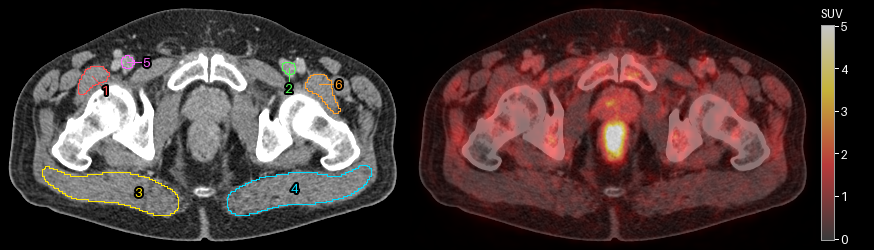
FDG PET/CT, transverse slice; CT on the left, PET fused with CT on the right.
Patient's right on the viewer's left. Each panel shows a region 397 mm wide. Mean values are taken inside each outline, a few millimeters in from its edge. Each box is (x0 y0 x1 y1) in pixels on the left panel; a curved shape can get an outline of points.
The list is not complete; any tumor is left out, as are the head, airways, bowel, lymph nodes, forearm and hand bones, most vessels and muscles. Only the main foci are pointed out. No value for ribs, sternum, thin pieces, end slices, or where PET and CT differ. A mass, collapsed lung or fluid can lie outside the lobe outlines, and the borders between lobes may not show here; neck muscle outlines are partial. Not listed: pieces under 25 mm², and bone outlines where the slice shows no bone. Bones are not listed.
Pelvic level.
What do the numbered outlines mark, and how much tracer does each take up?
1: right iliopsoas, SUVmean 0.8
2: left femoral vein
3: right gluteus maximus, SUVmean 0.5
4: left gluteus maximus, SUVmean 0.6
5: right femoral vein
6: left iliopsoas, SUVmean 0.9
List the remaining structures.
Left femoral artery: (298 60 304 71)
Right femoral artery: (114 51 120 56)
There is also increased uptake at (196 125 212 153) (peak above SUV 5, the top of the scale), outside the named organs.